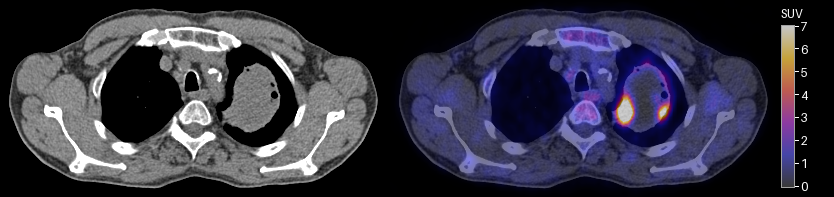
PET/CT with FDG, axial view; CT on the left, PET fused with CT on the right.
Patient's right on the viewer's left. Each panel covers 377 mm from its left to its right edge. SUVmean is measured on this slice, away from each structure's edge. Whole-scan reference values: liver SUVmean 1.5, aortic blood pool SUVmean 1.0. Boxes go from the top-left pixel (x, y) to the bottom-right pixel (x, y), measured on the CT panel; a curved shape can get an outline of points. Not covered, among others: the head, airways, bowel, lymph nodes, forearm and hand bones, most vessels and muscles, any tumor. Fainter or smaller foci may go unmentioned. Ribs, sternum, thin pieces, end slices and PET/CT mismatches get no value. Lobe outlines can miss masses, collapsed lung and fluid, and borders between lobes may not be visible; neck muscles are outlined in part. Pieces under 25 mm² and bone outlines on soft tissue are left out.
Thoracic level.
| Structure | Location | Uptake |
|---|---|---|
| left upper lobe | outline (273, 62) (290, 82) (296, 111) (273, 141) (256, 146) (243, 143) (232, 137) (224, 125) (252, 132) (271, 124) (282, 110) (281, 87) (279, 78) (272, 73) and outline (241, 47) (250, 47) (271, 61) (253, 59) (241, 67) (220, 117) (217, 107) (226, 97) (229, 77) (226, 61) (229, 53) | SUVmean 0.7, below the liver |
| right upper lobe | (101, 47) to (182, 141) | SUVmean 0.4, well below the liver |
| left deep back muscles | (198, 144) to (227, 165) | SUVmean 0.6 |
| right deep back muscles | (155, 142) to (188, 166) | SUVmean 0.4 |
| left scapula | outline (341, 110) (343, 116) (329, 125) (312, 155) (315, 171) (305, 173) (300, 168) (261, 170) (262, 167) (280, 167) (304, 158) (322, 136) (327, 115) | SUVmean 0.8 |
| right scapula | outline (45, 106) (61, 110) (66, 132) (85, 155) (105, 163) (122, 163) (124, 168) (88, 163) (82, 171) (73, 171) (70, 165) (76, 156) (75, 149) (59, 122) (45, 114) | SUVmean 0.9 |
| sternum | (165, 27) to (218, 50) | - |
| vertebra | (180, 101) to (210, 124) and (174, 130) to (214, 155) | SUVmean 1.8 |
| right ribs | (94, 72) to (105, 97) and (160, 119) to (177, 137) and (95, 121) to (105, 138) and (114, 142) to (136, 154) | - |
| left ribs | (272, 55) to (293, 83) and (295, 105) to (304, 126) and (255, 142) to (284, 155) | - |
A focus of increased uptake lies in the chest, left of the midline, next to the left upper lobe, at (225, 92) to (244, 126); peak above SUV 7, the top of the scale. Focal uptake in the left lung field, in or next to the left upper lobe, at (267, 101) to (281, 122): peak above SUV 7, the top of the scale.